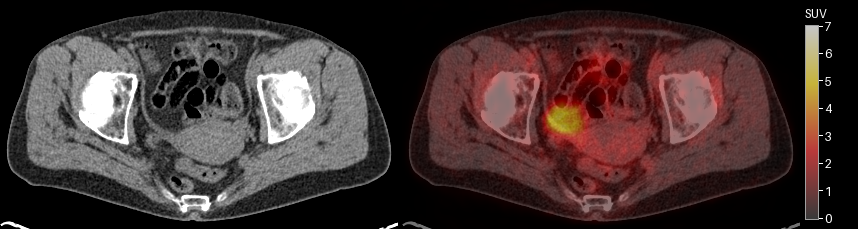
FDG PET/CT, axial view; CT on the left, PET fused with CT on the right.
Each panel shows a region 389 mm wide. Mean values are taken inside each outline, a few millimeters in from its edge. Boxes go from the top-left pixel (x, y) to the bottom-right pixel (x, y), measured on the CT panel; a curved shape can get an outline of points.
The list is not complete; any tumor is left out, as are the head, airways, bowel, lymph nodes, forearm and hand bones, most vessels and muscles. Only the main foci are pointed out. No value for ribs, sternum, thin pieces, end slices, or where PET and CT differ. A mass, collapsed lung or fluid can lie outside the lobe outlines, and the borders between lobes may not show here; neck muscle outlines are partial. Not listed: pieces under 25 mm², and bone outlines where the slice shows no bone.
The slice passes through the pelvis.
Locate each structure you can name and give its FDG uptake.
| Structure | Location | Uptake |
|---|---|---|
| left external iliac or femoral artery | (258, 52) to (267, 64) | - |
| right external iliac or femoral artery | (117, 48) to (127, 57) | - |
| left external iliac or femoral vein | (245, 60) to (261, 87) | - |
| right external iliac or femoral vein | (127, 55) to (138, 70) | - |
| left gluteus maximus | outline (359, 128) (363, 128) (364, 151) (355, 161) (295, 174) (257, 193) (239, 193) (250, 175) (272, 168) (288, 155) (326, 146) | SUVmean about 0.7 |
| right gluteus maximus | outline (31, 129) (92, 149) (140, 172) (163, 197) (154, 199) (92, 171) (39, 164) (30, 153) | SUVmean about 0.6 |
| left gluteus medius | (316, 71) to (363, 142) | SUVmean about 0.8 |
| right gluteus medius | (27, 63) to (70, 137) | SUVmean about 0.9 |
| left gluteus minimus | outline (328, 68) (334, 68) (337, 75) (329, 111) (317, 128) (305, 134) (321, 102) | SUVmean about 1.0 |
| right gluteus minimus | outline (62, 68) (66, 71) (66, 97) (86, 130) (74, 124) (57, 97) (56, 77) | - |
| left iliopsoas | (265, 43) to (320, 71) | SUVmean about 0.9 |
| right iliopsoas | (76, 40) to (124, 70) | SUVmean about 1.0 |
| left ilium and acetabulum | (258, 71) to (314, 142) | SUVmean about 1.0 |
| right ilium and acetabulum | (81, 72) to (137, 144) | SUVmean about 1.0 |
| sacrum | (162, 189) to (210, 211) and (216, 192) to (226, 201) | SUVmean about 0.6 |
| left femur | (287, 91) to (301, 106) | - |
| right femur | (80, 85) to (113, 113) | SUVmean about 0.6 |
Further areas of uptake in the abdomen or pelvis: (146, 108) to (177, 131); peak SUV 5.3 in this picture.